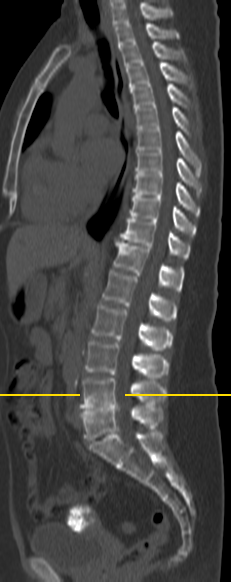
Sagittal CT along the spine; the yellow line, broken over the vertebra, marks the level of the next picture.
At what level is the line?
The line runs through the body of L4.
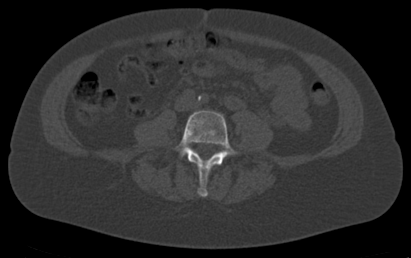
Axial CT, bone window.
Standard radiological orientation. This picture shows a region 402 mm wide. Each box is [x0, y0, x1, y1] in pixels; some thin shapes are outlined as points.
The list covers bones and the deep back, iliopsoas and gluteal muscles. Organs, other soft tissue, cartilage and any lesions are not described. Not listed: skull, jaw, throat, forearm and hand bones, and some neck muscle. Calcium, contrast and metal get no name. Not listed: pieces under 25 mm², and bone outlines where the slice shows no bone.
Labeled structures:
L4: outline 202,110 223,116 229,147 244,153 227,154 220,164 212,165 206,181 206,195 198,192 198,165 189,161 188,153 173,148 181,142 189,117
Left paraspinal muscles: [210, 161, 271, 201]
Right paraspinal muscles: [135, 156, 197, 200]
Left psoas muscle: [233, 111, 271, 149]
Right psoas muscle: [136, 110, 175, 146]